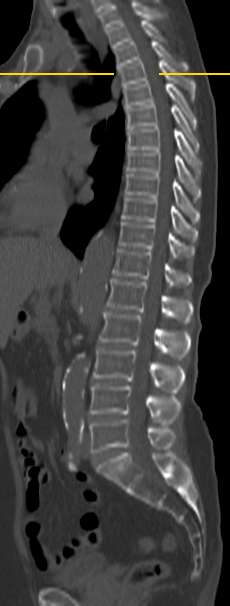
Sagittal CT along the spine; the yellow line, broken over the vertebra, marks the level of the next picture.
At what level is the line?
The line crosses the T4 vertebral body.
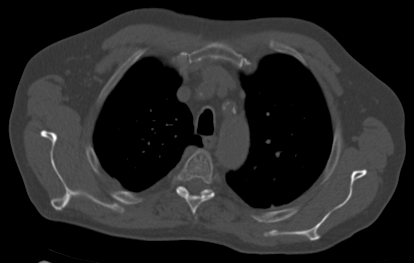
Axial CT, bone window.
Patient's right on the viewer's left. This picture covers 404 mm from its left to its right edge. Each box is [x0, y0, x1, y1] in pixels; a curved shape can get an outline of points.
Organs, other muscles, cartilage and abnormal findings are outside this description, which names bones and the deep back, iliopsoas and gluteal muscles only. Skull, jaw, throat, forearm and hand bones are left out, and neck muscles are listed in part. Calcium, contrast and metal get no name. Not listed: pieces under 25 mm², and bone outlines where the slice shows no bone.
T4 vertebra: [178, 149, 213, 184] and outline 177,188 188,192 190,195 206,195 214,192 214,196 201,201 196,210 192,211 186,199 177,193. The part of T5 is at [201, 189, 211, 193] and [178, 186, 186, 190]. Left 2nd rib: [284, 46, 305, 64]. Left 3rd rib: outline 337,125 340,135 339,154 333,170 321,184 327,162 331,156. Left 4th rib at [252, 208, 296, 222]. The right 2nd rib is at outline 138,51 143,51 136,61 125,69 116,84 109,89 102,102 98,104 98,97 113,74 116,74 118,69. Right 3rd rib: [87, 146, 99, 173]. The right 4th rib is at [112, 191, 142, 204]. Sternum at [186, 42, 244, 66]. The left scapula is at outline 361,169 366,170 366,173 354,181 348,200 333,210 319,226 318,238 310,239 302,234 265,233 272,229 294,231 312,227 346,198 351,173. Right scapula at outline 42,130 53,132 57,137 52,155 66,185 74,190 87,191 102,202 115,202 120,207 118,210 83,195 73,196 60,209 52,205 51,200 60,197 64,188 51,163 51,143 40,134. The left deep back muscles are at [200, 202, 233, 224]. The right deep back muscles are at [157, 197, 188, 221].